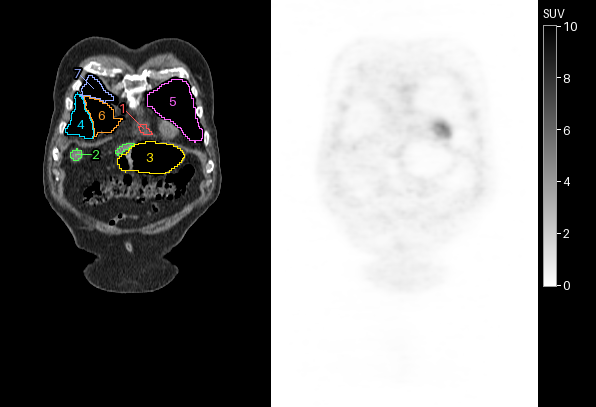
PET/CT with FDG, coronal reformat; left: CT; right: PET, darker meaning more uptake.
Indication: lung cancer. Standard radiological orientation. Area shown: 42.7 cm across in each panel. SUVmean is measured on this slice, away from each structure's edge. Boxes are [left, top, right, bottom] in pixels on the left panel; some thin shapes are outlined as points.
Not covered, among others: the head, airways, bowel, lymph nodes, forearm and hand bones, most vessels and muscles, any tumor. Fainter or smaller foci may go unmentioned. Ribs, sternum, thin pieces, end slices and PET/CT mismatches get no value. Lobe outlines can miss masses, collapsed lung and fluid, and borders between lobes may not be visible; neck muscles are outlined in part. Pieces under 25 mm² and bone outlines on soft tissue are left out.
The plane lies in the front part of the trunk.
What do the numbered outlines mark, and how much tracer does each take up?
1: right ventricle
2: liver
3: stomach, SUVmean 0.3
4: right lower lobe, SUVmean 0.4
5: left upper lobe, SUVmean 0.3
6: right middle lobe, SUVmean 0.4
7: right upper lobe
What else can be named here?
Myocardium: [159, 120, 177, 138]; peak SUV 5.1 in this picture
Sternum: [122, 69, 146, 108]
Right ribs: [84, 64, 100, 72] and [72, 81, 81, 89] and [65, 99, 71, 108] and [60, 124, 64, 132] and [53, 148, 57, 158]
Left ribs: [170, 68, 187, 78] and [191, 88, 195, 97] and [196, 107, 201, 117] and [204, 131, 207, 145] and [207, 159, 212, 170]